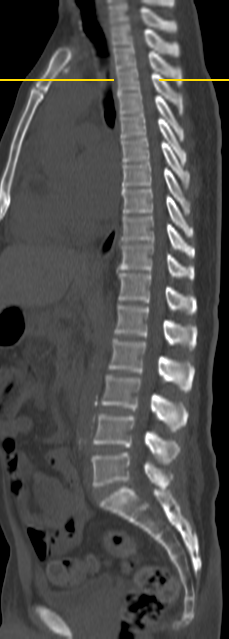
Sagittal CT along the spine; the yellow line, broken over the vertebra, marks the level of the next picture.
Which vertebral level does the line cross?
The line crosses the T4 vertebral body.
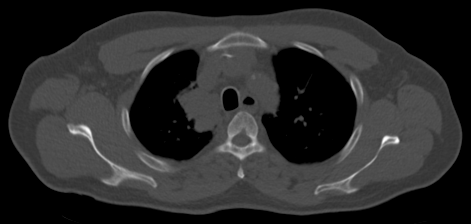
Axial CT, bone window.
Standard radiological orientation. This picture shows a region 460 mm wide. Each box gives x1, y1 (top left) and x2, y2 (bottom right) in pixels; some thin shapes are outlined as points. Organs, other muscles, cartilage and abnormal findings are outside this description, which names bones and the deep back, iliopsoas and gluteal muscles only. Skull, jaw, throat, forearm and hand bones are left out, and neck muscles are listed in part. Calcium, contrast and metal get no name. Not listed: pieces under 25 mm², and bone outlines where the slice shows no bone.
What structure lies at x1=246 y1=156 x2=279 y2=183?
Left deep back muscles.
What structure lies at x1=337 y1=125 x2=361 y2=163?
Left 4th rib.
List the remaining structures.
Right 4th rib: x1=138 y1=153 x2=174 y2=170
Right scapula: outline 70,122 86,124 97,148 107,158 150,175 156,185 135,178 125,178 114,185 103,182 101,179 112,172 110,167 85,137 69,131 67,125
Left 3rd rib: x1=351 y1=76 x2=362 y2=103
Left 2nd rib: x1=294 y1=42 x2=324 y2=56
Left scapula: outline 387,134 396,135 398,143 384,146 374,160 352,179 356,190 346,192 334,188 314,192 318,185 345,178 364,166 374,157 383,136
Right deep back muscles: x1=200 y1=154 x2=234 y2=183
Part of T3: x1=237 y1=165 x2=244 y2=176
Right 3rd rib: x1=121 y1=108 x2=130 y2=135
Sternum: x1=212 y1=32 x2=267 y2=56
Right 2nd rib: x1=141 y1=50 x2=171 y2=79
T4 vertebra: x1=211 y1=111 x2=265 y2=158